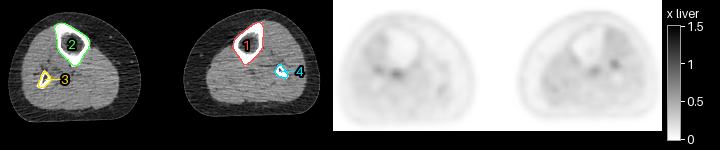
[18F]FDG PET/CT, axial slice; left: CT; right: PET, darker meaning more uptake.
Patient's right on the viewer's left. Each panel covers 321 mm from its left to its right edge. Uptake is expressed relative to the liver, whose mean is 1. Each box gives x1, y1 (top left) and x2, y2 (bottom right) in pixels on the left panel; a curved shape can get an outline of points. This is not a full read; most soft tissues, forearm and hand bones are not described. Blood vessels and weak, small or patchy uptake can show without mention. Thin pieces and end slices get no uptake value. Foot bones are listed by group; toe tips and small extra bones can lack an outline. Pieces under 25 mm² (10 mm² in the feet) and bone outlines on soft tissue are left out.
Lower legs.
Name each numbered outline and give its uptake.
1: left tibia, mean uptake 0.1 times the liver's
2: right tibia, mean uptake 0.1 times the liver's
3: right fibula
4: left fibula